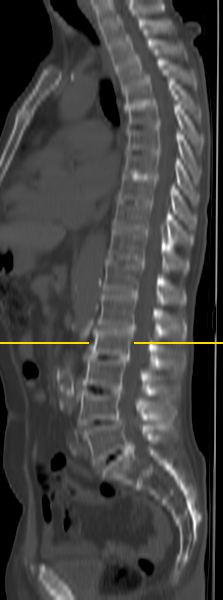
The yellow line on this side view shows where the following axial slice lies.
Level: L2.
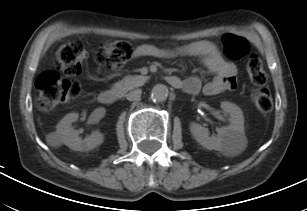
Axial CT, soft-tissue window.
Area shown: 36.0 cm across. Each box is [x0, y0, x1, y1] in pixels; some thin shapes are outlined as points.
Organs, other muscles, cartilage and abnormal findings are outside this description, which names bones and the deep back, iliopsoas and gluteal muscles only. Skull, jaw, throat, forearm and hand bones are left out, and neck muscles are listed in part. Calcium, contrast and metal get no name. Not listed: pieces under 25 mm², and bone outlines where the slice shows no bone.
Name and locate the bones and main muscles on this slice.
Part of L1 at [156, 157, 163, 164]. L2 vertebra at [114, 109, 179, 165]. The left 9th rib is at [270, 64, 275, 69]. Left 10th rib at [276, 95, 280, 109]. Left 11th rib: [260, 141, 271, 150]. Right 10th rib at [26, 96, 31, 111]. The right 11th rib is at [36, 138, 47, 150]. Left deep back muscles: [158, 161, 210, 188]. Right deep back muscles: [91, 165, 146, 189]. Left psoas at [173, 120, 180, 146]. The right psoas is at [116, 121, 127, 149].